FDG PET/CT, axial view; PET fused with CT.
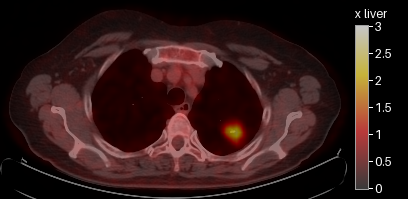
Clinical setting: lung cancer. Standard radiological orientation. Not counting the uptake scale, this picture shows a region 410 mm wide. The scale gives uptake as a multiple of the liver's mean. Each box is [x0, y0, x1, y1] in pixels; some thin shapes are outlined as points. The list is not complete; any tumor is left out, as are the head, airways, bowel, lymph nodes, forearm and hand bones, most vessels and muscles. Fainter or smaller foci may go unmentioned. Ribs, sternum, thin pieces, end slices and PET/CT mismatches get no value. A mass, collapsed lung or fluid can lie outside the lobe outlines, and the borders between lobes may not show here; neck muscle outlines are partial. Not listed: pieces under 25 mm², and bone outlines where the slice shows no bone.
Chest.
Left upper lobe [189, 64, 261, 155]: mean uptake 0.3 times the liver's. Right upper lobe, [92, 51, 172, 151], mean uptake 0.3 times the liver's. Left deep back muscles, [180, 156, 203, 172], mean uptake 0.3 times the liver's. Right deep back muscles, [143, 155, 171, 171], mean uptake 0.3 times the liver's. The left scapula is at outline 291,112 300,112 301,115 290,122 281,142 285,155 281,157 276,151 268,150 255,156 243,167 249,157 281,136 287,116. Right scapula: outline 54,106 64,110 69,130 81,140 99,148 108,164 97,152 86,147 81,147 75,156 69,154 73,138 67,131 63,118 52,111. The sternum is at [155, 45, 201, 64]. The vertebrae (parts of two levels) are at [168, 113, 192, 134] and outline 169,133 176,133 170,141 176,151 185,143 182,134 187,135 189,143 198,150 203,160 198,160 188,152 161,152 150,156 155,147 166,142 and [173, 155, 179, 170]. The right ribs are at [99, 50, 117, 76] and [85, 97, 91, 119] and outline 164,130 165,139 156,144 148,153 139,156 113,155 98,141 101,139 123,152 135,153 153,144. The left ribs are at [245, 67, 260, 95] and [262, 108, 269, 123] and outline 194,131 197,140 206,150 222,157 240,152 258,138 260,140 240,159 210,160 191,142.
Focal uptake in the left lung field, in or next to the left upper lobe, at [225, 125, 242, 140]: peak uptake 2.4 times the liver's mean.